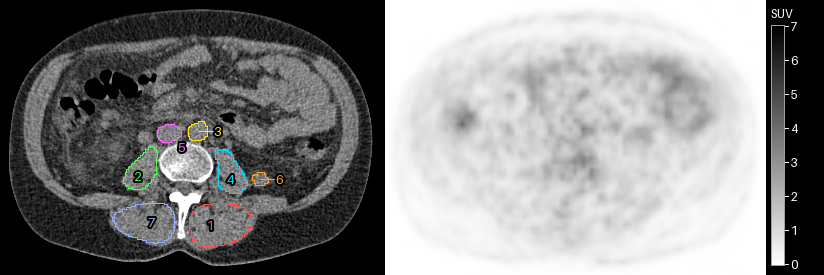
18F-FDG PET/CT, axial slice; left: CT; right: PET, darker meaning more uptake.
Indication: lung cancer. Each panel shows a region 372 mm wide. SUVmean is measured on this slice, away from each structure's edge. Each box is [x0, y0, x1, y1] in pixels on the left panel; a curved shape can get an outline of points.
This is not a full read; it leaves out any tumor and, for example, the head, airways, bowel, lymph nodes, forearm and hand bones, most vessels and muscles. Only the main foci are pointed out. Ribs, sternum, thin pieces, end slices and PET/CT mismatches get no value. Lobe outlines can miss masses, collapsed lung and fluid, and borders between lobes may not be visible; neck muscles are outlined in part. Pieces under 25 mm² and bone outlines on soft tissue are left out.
Abdomen.
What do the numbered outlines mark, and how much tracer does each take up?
1: left deep back muscles, SUVmean about 0.9
2: right psoas, SUVmean about 1.1
3: aorta, SUVmean about 2.5
4: left psoas, SUVmean about 1.1
5: inferior vena cava, SUVmean about 1.7
6: left kidney
7: right deep back muscles, SUVmean about 0.9
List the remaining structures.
Vertebra: [158, 143, 213, 182] and outline 174,192 183,197 199,195 199,200 188,206 182,226 184,231 182,237 178,237 177,234 180,207 174,200 169,199 169,195; SUVmean about 2.1